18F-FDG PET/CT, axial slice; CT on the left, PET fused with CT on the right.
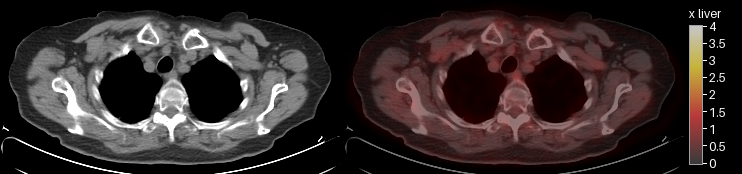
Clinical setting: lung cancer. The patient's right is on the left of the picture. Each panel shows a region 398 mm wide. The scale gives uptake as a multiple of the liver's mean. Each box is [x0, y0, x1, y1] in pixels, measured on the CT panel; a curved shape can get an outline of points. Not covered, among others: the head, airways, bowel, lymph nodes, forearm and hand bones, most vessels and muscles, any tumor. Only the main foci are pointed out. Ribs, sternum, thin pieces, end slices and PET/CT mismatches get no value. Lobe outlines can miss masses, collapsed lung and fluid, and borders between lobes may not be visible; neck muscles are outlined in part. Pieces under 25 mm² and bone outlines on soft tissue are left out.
Level of the thoracic inlet.
On this slice:
- Left lower lobe: [201, 118, 215, 121]
- Left upper lobe: [182, 56, 241, 119]; mean uptake 0.2 times the liver's
- Left deep back muscles: [175, 123, 195, 140]; mean uptake 0.4 times the liver's
- Right deep back muscles: [144, 125, 166, 141]; mean uptake 0.4 times the liver's
- Left clavicle: [183, 30, 209, 48]; mean uptake 0.5 times the liver's
- Right clavicle: [134, 25, 158, 44]; mean uptake 0.5 times the liver's
- Left scapula: outline 282,81 286,83 287,89 275,96 273,108 261,121 269,129 267,132 259,133 259,125 255,123 230,128 238,121 248,116 257,116 264,110 273,86
- Right scapula: outline 60,76 67,80 80,105 110,127 101,122 86,121 79,126 81,132 69,130 73,121 66,110 68,99 64,93 57,92 52,87 53,80; mean uptake 0.5 times the liver's
- Vertebrae (parts of three levels): [160, 80, 185, 95] and [160, 97, 182, 111] and outline 179,113 184,119 174,126 172,129 173,139 170,140 168,127 164,123 158,122 157,114 171,119 and [143, 124, 154, 131] and [188, 126, 195, 130]
- Right ribs: [111, 47, 128, 57] and [96, 72, 102, 82] and [94, 88, 100, 100] and outline 104,112 128,124 140,124 151,118 151,120 143,128 119,126 111,121
- Left ribs: [214, 49, 230, 66] and [240, 81, 246, 91] and [240, 99, 246, 108] and [189, 116, 227, 128]